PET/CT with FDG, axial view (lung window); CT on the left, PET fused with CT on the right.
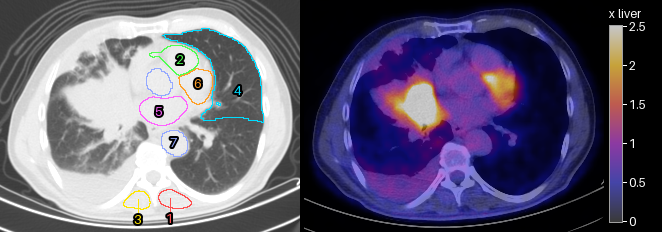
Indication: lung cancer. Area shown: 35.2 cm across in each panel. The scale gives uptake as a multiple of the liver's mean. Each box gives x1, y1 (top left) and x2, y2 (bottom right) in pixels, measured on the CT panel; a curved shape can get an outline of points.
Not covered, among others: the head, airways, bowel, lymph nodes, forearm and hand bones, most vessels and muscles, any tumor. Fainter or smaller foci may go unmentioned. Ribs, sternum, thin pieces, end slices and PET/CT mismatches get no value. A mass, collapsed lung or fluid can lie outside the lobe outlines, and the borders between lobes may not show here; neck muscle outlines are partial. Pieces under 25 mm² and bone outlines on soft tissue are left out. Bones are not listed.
The slice passes through the chest.
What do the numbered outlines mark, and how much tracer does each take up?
1: left deep back muscles, mean uptake 0.3 times the liver's
2: right ventricle, mean uptake 0.8 times the liver's
3: right deep back muscles, mean uptake 0.5 times the liver's
4: left upper lobe, mean uptake 0.2 times the liver's
5: left atrium, mean uptake 0.8 times the liver's
6: myocardium, peak above 2.5 times the liver's mean, the top of the scale
7: aorta, mean uptake 0.8 times the liver's
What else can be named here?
Left lower lobe: x1=170 y1=117 x2=263 y2=194; mean uptake 0.3 times the liver's
Right lower lobe: x1=47 y1=91 x2=147 y2=176; mean uptake 0.5 times the liver's
Right middle lobe: outline 137,36 149,37 151,42 136,49 129,58 127,68 121,69 114,63 114,68 103,77 102,82 90,78 87,82 68,87 64,91 67,97 60,97 51,90 61,73 72,70 77,65 75,62 82,53 94,55 106,40 132,39; mean uptake 0.6 times the liver's
Right atrium: x1=127 y1=56 x2=144 y2=89; mean uptake 0.7 times the liver's
An area of increased uptake lies in the chest, right of the midline, next to the right lower lobe, covering x1=82 y1=78 x2=136 y2=133; peak above 2.5 times the liver's mean, the top of the scale.